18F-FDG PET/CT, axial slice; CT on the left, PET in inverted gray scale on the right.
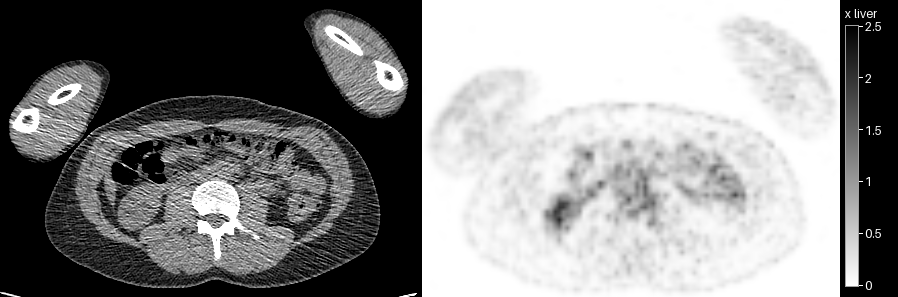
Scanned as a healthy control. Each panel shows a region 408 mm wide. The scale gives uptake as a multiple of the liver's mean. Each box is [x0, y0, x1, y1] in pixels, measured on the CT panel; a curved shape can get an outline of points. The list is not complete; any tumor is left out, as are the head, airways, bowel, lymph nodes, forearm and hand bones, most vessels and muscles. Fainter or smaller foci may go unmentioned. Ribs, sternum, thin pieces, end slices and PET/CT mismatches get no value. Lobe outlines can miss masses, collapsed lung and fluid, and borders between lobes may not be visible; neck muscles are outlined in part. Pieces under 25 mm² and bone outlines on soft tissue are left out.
Abdomen.
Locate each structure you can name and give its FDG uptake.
The right kidney is at [117, 185, 161, 230]. Liver: [103, 159, 116, 203]. The aorta is at [218, 168, 231, 178]. Left paraspinal muscles [222, 236, 281, 272]: about 0.2 x liver. Right paraspinal muscles, [150, 234, 212, 272], about 0.2 x liver. Left psoas muscle [241, 185, 266, 224]: about 0.3 x liver. Right psoas muscle [165, 188, 192, 222]: about 0.3 x liver. The vertebra is at [191, 180, 246, 258], about 1.0 x liver.